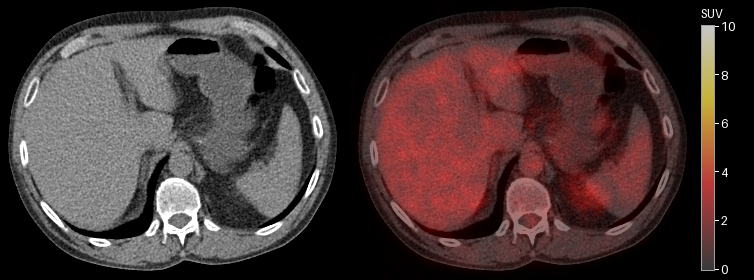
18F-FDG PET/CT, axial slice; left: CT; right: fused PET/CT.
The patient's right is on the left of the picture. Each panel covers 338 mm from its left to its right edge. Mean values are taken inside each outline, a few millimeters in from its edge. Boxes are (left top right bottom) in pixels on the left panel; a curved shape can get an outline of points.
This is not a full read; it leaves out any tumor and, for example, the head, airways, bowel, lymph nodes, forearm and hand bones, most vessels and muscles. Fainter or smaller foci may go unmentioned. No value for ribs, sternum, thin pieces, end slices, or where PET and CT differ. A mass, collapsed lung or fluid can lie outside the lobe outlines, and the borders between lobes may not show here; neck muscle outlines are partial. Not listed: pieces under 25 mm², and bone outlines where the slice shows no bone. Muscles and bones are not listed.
Level of the lung bases and upper abdomen.
Right adrenal gland: (141 157 145 177). Liver (26 37 174 228): SUVmean 2.3. Right lower lobe: outline 160,166 151,195 148,227 133,236 101,236 125,228 146,213 150,183. Left upper lobe: (269 50 285 63). The spleen is at (237 106 302 216), SUVmean 1.8, below the liver. Stomach (158 37 254 165): SUVmean 1.1, below the liver. Aorta (169 152 193 176): SUVmean 2.3, similar to the liver. Inferior vena cava: (143 137 154 148). The portal and splenic vein is at (129 92 136 116).